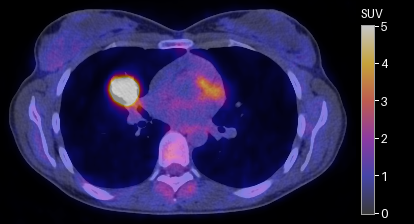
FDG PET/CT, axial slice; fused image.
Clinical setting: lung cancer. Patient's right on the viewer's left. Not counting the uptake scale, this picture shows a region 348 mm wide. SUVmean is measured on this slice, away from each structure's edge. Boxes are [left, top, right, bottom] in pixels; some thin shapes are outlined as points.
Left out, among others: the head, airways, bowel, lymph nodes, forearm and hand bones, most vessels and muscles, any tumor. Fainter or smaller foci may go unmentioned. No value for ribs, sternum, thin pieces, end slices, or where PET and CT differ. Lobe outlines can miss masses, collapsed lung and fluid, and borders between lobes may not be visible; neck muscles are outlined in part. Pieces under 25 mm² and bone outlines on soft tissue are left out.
The slice passes through the chest.
Left lower lobe [194, 127, 293, 187]: SUVmean 0.5. Right lower lobe, [60, 112, 168, 187], SUVmean 0.5. Right middle lobe, [61, 75, 127, 116] and [127, 72, 151, 95], SUVmean 0.3. Left upper lobe, [194, 47, 297, 136], SUVmean 0.4. The right upper lobe is at [69, 47, 183, 80], SUVmean 0.5. Left atrium [163, 101, 209, 125]: SUVmean 1.4. Right atrium [150, 69, 168, 94]: SUVmean 0.9. The right ventricle is at [181, 57, 214, 83], SUVmean 1.5. Aorta, [170, 83, 196, 100] and [187, 126, 206, 146], SUVmean 1.2. Pulmonary artery: [229, 129, 236, 136]. Left deep back muscles [180, 183, 219, 203]: SUVmean 1.2. The right deep back muscles are at [140, 183, 171, 205], SUVmean 1.3. Left scapula: outline 324,103 327,111 326,119 314,136 309,159 302,169 310,148 312,130 318,121. Right scapula: outline 32,98 40,118 47,150 54,161 54,165 45,153 40,130 29,115. The sternum is at [160, 39, 191, 48]. The vertebra is at [160, 134, 188, 167] and [158, 174, 193, 190], SUVmean 2.1. The right ribs are at [57, 72, 68, 94] and [53, 114, 59, 133] and [60, 149, 72, 173] and [151, 167, 159, 179] and [84, 184, 113, 199]. Left ribs at [230, 40, 254, 50] and [289, 74, 300, 97] and [298, 117, 303, 136] and [284, 149, 296, 171] and [191, 167, 199, 176] and [234, 181, 268, 197].
A focus of increased uptake lies in the right lung field, in or next to the right middle lobe, at [107, 75, 141, 108]; peak above SUV 5, the top of the scale.